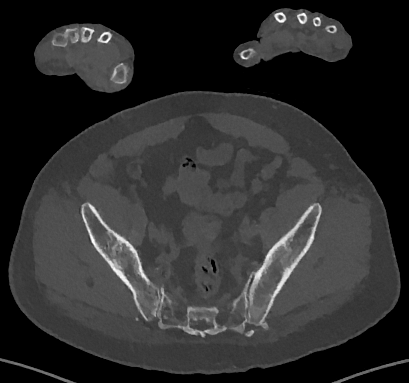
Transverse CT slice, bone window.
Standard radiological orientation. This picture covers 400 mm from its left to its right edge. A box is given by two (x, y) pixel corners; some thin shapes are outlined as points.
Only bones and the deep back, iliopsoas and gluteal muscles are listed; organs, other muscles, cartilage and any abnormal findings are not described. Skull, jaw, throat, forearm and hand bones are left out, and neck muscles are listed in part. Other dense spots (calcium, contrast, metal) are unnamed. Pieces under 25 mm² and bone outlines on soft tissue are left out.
Pelvis.
Left ilium at outline (313, 202) (322, 209) (314, 238) (275, 295) (262, 324) (252, 324) (249, 322) (249, 289) (253, 275) (260, 270) (273, 242) and (247, 329)-(255, 336). Right ilium: outline (88, 200) (112, 228) (133, 243) (142, 273) (159, 294) (156, 311) (148, 319) (144, 319) (138, 310) (131, 289) (92, 244) (81, 215) (81, 206). The sacrum is at (157, 282)-(249, 336). Right deep back muscles at (174, 334)-(188, 340). The left gluteus maximus is at outline (336, 295) (342, 295) (344, 300) (330, 313) (290, 333) (265, 336) (272, 326) (289, 315). Right gluteus maximus at outline (48, 292) (99, 314) (150, 327) (161, 339) (156, 343) (136, 342) (95, 330) (49, 302). The left gluteus medius is at (280, 206)-(367, 310). The right gluteus medius is at (35, 209)-(130, 311). The left gluteus minimus is at outline (333, 204) (344, 206) (345, 211) (327, 248) (315, 263) (307, 268) (297, 268) (316, 239) (323, 212). Right gluteus minimus: outline (65, 203) (73, 204) (78, 212) (85, 236) (107, 264) (110, 276) (89, 268) (75, 253) (63, 216). Left iliopsoas at (260, 181)-(321, 242). Right iliopsoas at (80, 183)-(144, 240).